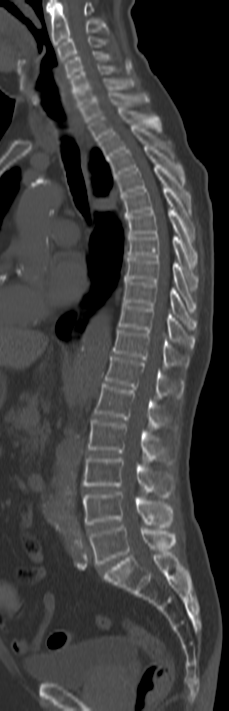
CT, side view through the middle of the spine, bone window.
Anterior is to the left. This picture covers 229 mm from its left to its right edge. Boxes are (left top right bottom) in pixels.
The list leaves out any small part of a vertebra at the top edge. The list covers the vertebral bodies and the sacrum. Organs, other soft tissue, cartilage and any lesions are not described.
Vertebral bodies, top to bottom:
C2: (50 0 69 44) (only partly shown)
C3: (57 40 75 58)
C4: (65 60 82 74)
C5: (72 75 86 89)
C6: (74 87 92 102)
C7: (81 103 99 118)
T1: (90 119 109 136)
T2: (100 135 122 155)
T3: (111 153 133 173)
T4: (117 173 143 191)
T5: (123 192 151 213)
T6: (128 213 157 233)
T7: (130 237 158 257)
T8: (128 259 158 280)
T9: (125 282 157 304)
T10: (120 306 152 329)
T11: (114 333 148 356)
T12: (106 358 143 386)
L1: (96 387 133 418)
L2: (89 423 125 449)
L3: (84 459 122 485)
L4: (83 493 122 523)
L5: (90 528 129 563)
Sacrum and coccyx: (103 552 200 701)